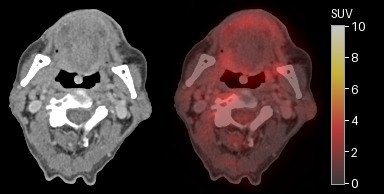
[18F]FDG PET/CT, axial view; left: CT; right: fused PET/CT.
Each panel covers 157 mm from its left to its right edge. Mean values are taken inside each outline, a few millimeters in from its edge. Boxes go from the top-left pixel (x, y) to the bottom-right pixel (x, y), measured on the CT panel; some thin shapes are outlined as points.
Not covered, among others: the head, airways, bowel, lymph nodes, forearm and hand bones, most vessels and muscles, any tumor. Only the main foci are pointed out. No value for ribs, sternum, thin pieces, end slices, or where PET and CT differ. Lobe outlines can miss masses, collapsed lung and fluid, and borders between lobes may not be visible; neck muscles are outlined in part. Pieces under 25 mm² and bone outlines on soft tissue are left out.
Level of the upper cervical spine.
Outlined structures:
Cervical vertebrae (parts of two levels): (48, 95) to (79, 127) and (97, 106) to (104, 111) and (83, 109) to (107, 131) and (83, 137) to (87, 145)
Focal uptake at the level of the upper neck, right of the midline, next to the spine, at (53, 92) to (70, 99): peak SUV 4.1 in this picture. A focus of increased uptake lies at the level of the upper neck, left of the midline, in front of the spine, at (98, 64) to (118, 78); peak SUV 3.5 in this picture. There is a focus of increased uptake at the level of the upper neck, over 4 cm in front of the spine, near the midline (peak SUV 3.2 in this picture), at (73, 17) to (89, 25). A focus of increased uptake lies at the level of the upper neck, right of the midline, in front of the spine, at (56, 55) to (67, 69); peak SUV 3.1 in this picture. At the edge of a vertebra, degenerative change or muscle can take up FDG; infection, inflammation or a tumor can look the same.